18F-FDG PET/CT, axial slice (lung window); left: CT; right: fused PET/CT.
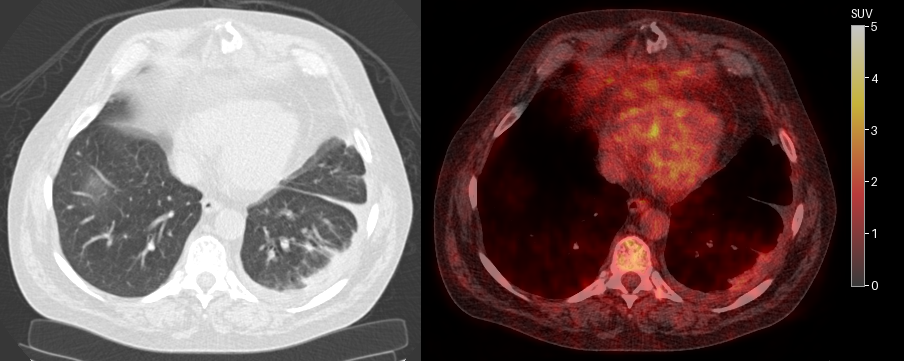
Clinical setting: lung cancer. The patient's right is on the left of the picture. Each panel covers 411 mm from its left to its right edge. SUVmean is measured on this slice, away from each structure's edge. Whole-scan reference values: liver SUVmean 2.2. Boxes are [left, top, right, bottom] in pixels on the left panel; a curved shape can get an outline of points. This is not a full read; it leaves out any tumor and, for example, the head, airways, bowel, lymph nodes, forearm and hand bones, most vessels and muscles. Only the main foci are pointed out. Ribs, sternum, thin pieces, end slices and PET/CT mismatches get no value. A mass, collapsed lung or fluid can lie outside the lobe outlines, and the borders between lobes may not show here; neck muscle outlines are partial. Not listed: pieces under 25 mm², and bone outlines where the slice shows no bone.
The slice passes through the chest.
Lower lobe of the left lung, [240, 181, 357, 290], mean SUV 0.5, well below the liver. The lower lobe of the right lung is at [53, 125, 201, 297], mean SUV 0.4, well below the liver. Middle lobe of the right lung at [88, 90, 144, 127] and [156, 131, 170, 150]. Upper lobe of the left lung [286, 136, 366, 203]: mean SUV 0.1, well below the liver. Heart muscle outline 280,108 293,111 302,125 301,143 289,170 269,192 259,195 239,192 223,175 223,147 257,119: mean SUV 1.7, below the liver. The right atrium is at [174, 122, 213, 178], mean SUV 1.6, below the liver. Left ventricle [231, 119, 293, 181]: mean SUV 2.0, similar to the liver. The right ventricle is at [194, 96, 281, 146], mean SUV 2.0, similar to the liver. Aorta [214, 208, 244, 240]: mean SUV 1.6, below the liver. IVC at [174, 158, 201, 183]. The left paraspinal muscles are at [210, 298, 265, 327], mean SUV 1.0. The right paraspinal muscles are at [142, 296, 198, 324], mean SUV 0.9. The vertebrae (parts of two levels) are at [176, 236, 225, 292] and [197, 295, 212, 306], mean SUV 2.3. Right ribs: outline 89,107 93,107 95,115 72,137 68,137 69,131 77,119 and [45, 178, 52, 209] and outline 56,254 75,273 85,287 102,300 95,295 89,294 74,283 57,263 and outline 179,273 182,276 170,294 156,300 145,301 148,296 173,280. Left ribs: [354, 131, 370, 161] and [367, 205, 376, 237] and outline 229,272 247,291 256,297 254,302 237,295 227,280 and outline 342,281 346,281 327,300 295,312 286,310 309,304 316,296.